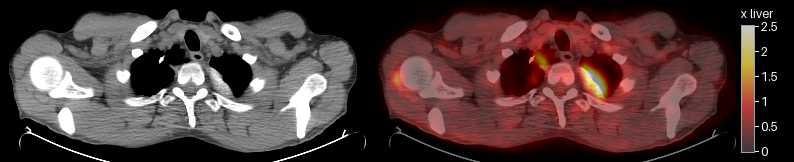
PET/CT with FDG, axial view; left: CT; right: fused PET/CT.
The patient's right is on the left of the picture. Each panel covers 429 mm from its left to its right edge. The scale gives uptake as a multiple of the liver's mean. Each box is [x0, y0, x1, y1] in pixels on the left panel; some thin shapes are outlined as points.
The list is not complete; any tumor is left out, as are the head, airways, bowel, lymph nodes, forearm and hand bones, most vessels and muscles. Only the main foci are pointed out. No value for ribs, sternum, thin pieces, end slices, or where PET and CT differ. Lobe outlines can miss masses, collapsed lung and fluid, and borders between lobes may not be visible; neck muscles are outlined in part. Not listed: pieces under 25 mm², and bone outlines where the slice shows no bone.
Level of the thoracic inlet.
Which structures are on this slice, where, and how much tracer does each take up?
On this slice:
Upper lobe of the left lung: [210, 56, 250, 95]
Upper lobe of the right lung: [132, 46, 183, 95]; about 0.3 x liver
Left lobe of the thyroid: [192, 26, 209, 43]
Right lobe of the thyroid: [176, 25, 191, 39]
Left paraspinal muscles: [195, 103, 219, 125]; about 0.6 x liver
Right paraspinal muscles: [159, 100, 185, 123]; about 0.5 x liver
Left clavicle: [222, 24, 240, 39]
Right clavicle: [131, 22, 155, 41]
Right humerus: [31, 57, 65, 92]; about 0.2 x liver
Left scapula: [285, 74, 326, 137]; about 0.3 x liver
Right scapula: outline 66,71 76,85 89,88 92,92 90,96 70,103 74,126 71,133 62,127 59,120 59,113 67,101 49,93 60,85; about 0.4 x liver
Vertebrae (parts of two levels): [178, 63, 203, 84] and [174, 88, 182, 94] and [197, 89, 205, 94] and outline 175,93 187,99 205,94 192,103 194,119 194,125 192,127 190,126 186,105 and [161, 96, 173, 105] and [206, 99, 218, 110]; about 0.8 x liver
Right ribs: [132, 46, 142, 57] and [117, 71, 129, 82] and [126, 91, 163, 105]
Left ribs: [243, 55, 255, 63] and [249, 79, 263, 91] and [217, 95, 250, 111]
There is a focus of increased uptake in the chest, left of the midline, next to the upper lobe of the left lung and a left rib (peak above the display maximum of 2.5 x liver), at [211, 65, 236, 98]. There is a focus of increased uptake in the right lung field, in or next to the upper lobe of the right lung (up to 1.9 x liver), at [166, 54, 177, 66].